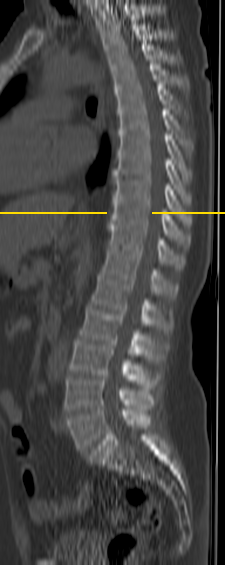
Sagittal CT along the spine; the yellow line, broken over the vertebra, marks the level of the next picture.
The line runs through the body of T10.
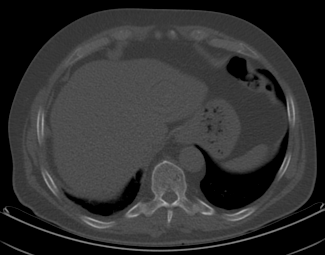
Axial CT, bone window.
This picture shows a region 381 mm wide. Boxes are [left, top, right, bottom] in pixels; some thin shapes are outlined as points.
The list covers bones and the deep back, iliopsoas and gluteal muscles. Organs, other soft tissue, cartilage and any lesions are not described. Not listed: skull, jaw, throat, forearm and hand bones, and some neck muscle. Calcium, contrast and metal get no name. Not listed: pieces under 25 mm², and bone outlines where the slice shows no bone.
The part of T9 is at [168, 210, 172, 221]. T10 vertebra at [144, 161, 195, 215]. Left 6th rib at [239, 44, 257, 58]. Left 7th rib at [287, 97, 294, 126]. Left 8th rib: [277, 154, 290, 180]. Left 9th rib: [222, 208, 254, 220]. The left 10th rib is at [194, 199, 214, 214]. The right 6th rib is at [67, 51, 79, 63]. The right 7th rib is at [37, 109, 43, 143]. Right 8th rib: [42, 170, 58, 196]. Right 9th rib: [82, 217, 114, 228]. Right 10th rib at [126, 202, 145, 217]. The left deep back muscles are at [173, 210, 215, 230]. Right deep back muscles at [126, 211, 165, 231].